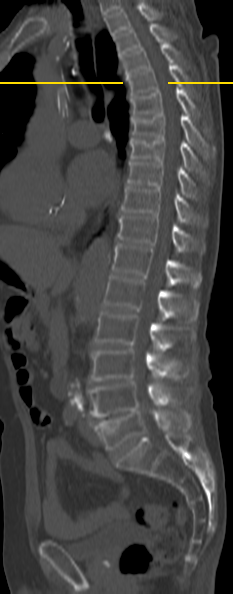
Sagittal CT along the spine; the yellow line, broken over the vertebra, marks the level of the next picture.
The slice is at T5.
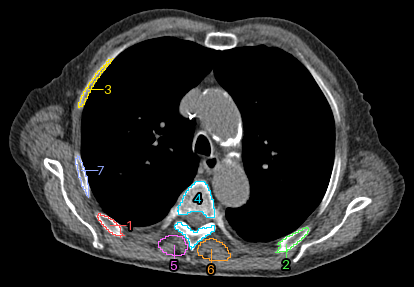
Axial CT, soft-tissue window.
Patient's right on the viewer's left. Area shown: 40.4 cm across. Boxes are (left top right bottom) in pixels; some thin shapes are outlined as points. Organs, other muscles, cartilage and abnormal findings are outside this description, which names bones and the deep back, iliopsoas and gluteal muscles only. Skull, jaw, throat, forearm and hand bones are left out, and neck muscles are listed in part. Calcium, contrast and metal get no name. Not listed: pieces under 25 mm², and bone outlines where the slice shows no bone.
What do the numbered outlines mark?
1: right 5th rib
2: left 5th rib
3: right 3rd rib
4: T5 vertebra
5: right deep back muscles
6: left deep back muscles
7: right 4th rib
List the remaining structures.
Left 3rd rib: (306 65 339 121)
Left 4th rib: outline 335,159 339,159 338,178 330,200 320,214 323,198 331,180
Sternum: (205 32 236 49)
Left scapula: outline 358,197 366,197 370,201 350,213 333,234 310,244 294,260 304,243 322,238 338,225 348,205
Right scapula: outline 47,158 60,164 66,196 77,214 94,230 100,246 94,245 91,230 67,204 60,179 44,164